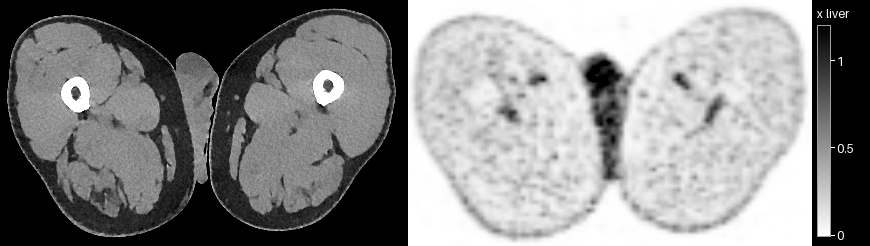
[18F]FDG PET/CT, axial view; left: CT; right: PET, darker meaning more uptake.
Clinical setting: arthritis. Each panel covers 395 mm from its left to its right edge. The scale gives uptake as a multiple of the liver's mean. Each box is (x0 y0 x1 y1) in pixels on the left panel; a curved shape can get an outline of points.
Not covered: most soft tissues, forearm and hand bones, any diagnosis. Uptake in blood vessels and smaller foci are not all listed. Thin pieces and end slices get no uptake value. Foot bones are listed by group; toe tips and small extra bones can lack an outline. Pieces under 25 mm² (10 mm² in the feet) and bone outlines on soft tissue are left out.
Thigh level.
Left femur, (314 69 345 103), mean uptake 0.1 times the liver's. The right femur is at (60 75 90 111), mean uptake 0.1 times the liver's.
Increased uptake between the thighs covers (176 58 213 147) (peak above 1.2 times the liver's mean, the top of the scale).